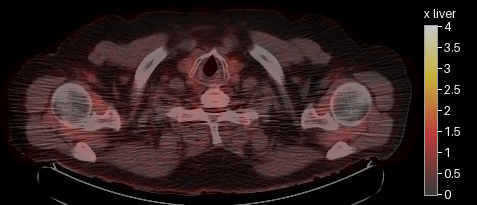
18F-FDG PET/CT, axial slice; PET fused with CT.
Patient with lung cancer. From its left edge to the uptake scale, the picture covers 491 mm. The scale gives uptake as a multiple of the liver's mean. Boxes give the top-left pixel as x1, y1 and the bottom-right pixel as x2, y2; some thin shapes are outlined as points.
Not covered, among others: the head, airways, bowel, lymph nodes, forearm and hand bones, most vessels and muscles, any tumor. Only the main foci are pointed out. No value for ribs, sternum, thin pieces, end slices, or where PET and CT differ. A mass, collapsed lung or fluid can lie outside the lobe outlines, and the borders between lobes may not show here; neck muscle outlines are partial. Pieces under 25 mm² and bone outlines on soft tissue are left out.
Lower neck and top of the chest.
Outlined structures:
Left deep back muscles: x1=221 y1=123 x2=246 y2=148
Right deep back muscles: x1=181 y1=123 x2=207 y2=147
Left clavicle: x1=252 y1=46 x2=282 y2=83
Right clavicle: x1=135 y1=49 x2=164 y2=88
Left humerus: x1=329 y1=82 x2=371 y2=128
Right humerus: x1=52 y1=83 x2=92 y2=129
Left scapula: x1=301 y1=107 x2=340 y2=130 and x1=327 y1=141 x2=354 y2=158
Right scapula: x1=81 y1=107 x2=120 y2=130 and x1=72 y1=142 x2=94 y2=160
Vertebrae (parts of two levels): x1=201 y1=89 x2=228 y2=107 and x1=178 y1=109 x2=206 y2=121 and x1=220 y1=110 x2=248 y2=123 and x1=218 y1=116 x2=225 y2=120 and x1=208 y1=121 x2=219 y2=143
Right rib: x1=167 y1=105 x2=184 y2=116
Left rib: x1=245 y1=109 x2=258 y2=118